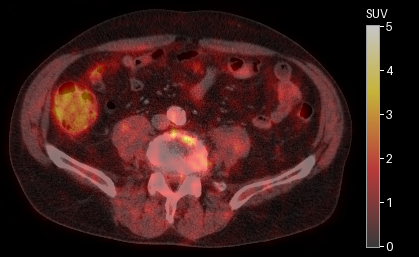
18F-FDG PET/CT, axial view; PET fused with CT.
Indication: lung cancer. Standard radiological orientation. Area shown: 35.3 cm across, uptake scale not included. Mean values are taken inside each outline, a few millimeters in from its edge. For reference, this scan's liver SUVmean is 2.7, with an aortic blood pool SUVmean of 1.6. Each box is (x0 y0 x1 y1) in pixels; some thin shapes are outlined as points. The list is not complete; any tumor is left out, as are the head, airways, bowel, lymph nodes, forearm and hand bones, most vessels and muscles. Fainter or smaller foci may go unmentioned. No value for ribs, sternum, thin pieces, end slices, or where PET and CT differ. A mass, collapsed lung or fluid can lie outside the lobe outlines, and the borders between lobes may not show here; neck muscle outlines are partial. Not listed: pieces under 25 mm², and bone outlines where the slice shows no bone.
Level of the iliac crests.
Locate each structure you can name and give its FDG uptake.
Outlined structures:
Aorta: (174 109 184 120)
Inferior vena cava: (152 113 168 129)
Left deep back muscles: (180 196 227 235); SUVmean 0.9
Right deep back muscles: (117 187 164 234); SUVmean 1.0
Left gluteus medius: outline 291,186 294,186 293,191 278,199 261,205 252,205 251,203 260,196 270,195
Right gluteus medius: (66 173 94 189)
Left psoas: (212 127 248 166); SUVmean 1.2
Right psoas: (114 116 150 160); SUVmean 1.2
Left ilium: outline 312,153 314,163 307,175 255,192 237,208 229,206 232,196 242,187 276,178 298,166; SUVmean 0.8
Right ilium: outline 45,143 78,163 104,173 113,183 116,195 106,194 90,178 73,169 55,165 46,152; SUVmean 0.8
Vertebrae (parts of two levels): (148 133 207 172) and (148 173 162 194) and (185 178 201 195) and outline 160,179 172,193 177,193 185,181 193,187 193,194 188,192 177,198 171,222 166,219 168,198 155,189 155,184 and (214 183 225 189); SUVmean 1.5